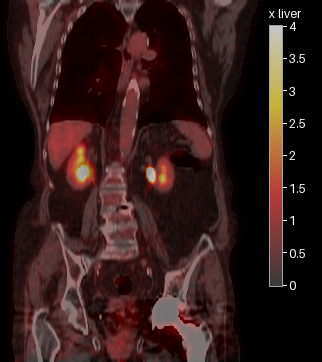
FDG PET/CT, coronal reformat; fused image.
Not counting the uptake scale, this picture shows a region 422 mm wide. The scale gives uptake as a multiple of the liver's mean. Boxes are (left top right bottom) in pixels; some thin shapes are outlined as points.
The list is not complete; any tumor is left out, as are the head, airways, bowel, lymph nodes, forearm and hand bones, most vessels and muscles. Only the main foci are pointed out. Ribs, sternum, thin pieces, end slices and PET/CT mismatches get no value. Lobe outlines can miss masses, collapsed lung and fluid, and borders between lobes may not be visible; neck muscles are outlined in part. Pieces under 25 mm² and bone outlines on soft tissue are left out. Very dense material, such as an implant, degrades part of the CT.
The plane lies in the back part of the trunk.
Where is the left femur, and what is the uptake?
Outline 159,300 162,303 173,303 174,306 177,306 178,317 183,321 184,325 196,325 197,328 201,325 201,330 205,337 208,336 208,331 211,339 207,346 204,361 188,361 183,337 173,324 164,324 163,327 157,327 154,324 152,309; about 0.1 x liver.
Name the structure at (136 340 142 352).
Left ischiopubic ramus.
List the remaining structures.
Left kidney: (151 156 175 192); about 1.4 x liver
Right ribs: (78 6 85 18) and (68 22 71 30) and (61 34 65 43) and (58 50 60 58) and (56 66 59 74) and (53 81 57 89) and (50 97 53 105) and (46 122 48 130) and (43 150 45 158) and (49 181 52 186)
Left gluteus minimus: (188 268 200 308)
Pulmonary artery: (143 53 155 61)
Right gluteus minimus: (54 268 65 305)
Right kidney: (66 144 89 189); about 1.5 x liver
Liver: (47 122 91 168); mean uptake on this slice 1.0 times the whole liver's mean
Right humerus: (38 0 47 2)
Portal or splenic vein: (177 140 188 143)
Left iliopsoas muscle: outline 138,203 143,203 150,212 158,239 166,253 166,258 163,258 161,253 155,249 153,243 146,239 140,224 140,215 137,211 and (176 256 190 270); about 0.4 x liver
Left gluteus medius: (202 253 223 317); about 0.3 x liver
Sacrum: (98 243 136 258) and (83 256 93 270); about 0.5 x liver
Right scapula: outline 48,0 69,0 69,2 64,2 63,5 56,9 45,31 44,40 38,53 35,83 32,86 31,62 40,15 39,3 47,3; about 0.3 x liver
Right gluteus medius: (29 231 58 308); about 0.4 x liver
Right ischiopubic ramus and ischium: (92 337 99 352)
Left ribs: (178 9 185 15) and (187 22 191 27) and (189 31 194 40) and (192 50 196 58) and (192 66 196 74) and (194 81 198 89) and (197 100 202 108) and (208 128 210 136)
Right iliac bone and acetabulum: outline 51,225 60,225 68,249 75,256 82,256 84,274 80,278 78,289 85,312 87,333 83,333 82,330 74,327 62,308 61,303 67,286 67,265 58,234 52,230; about 0.3 x liver
Vertebrae (parts of six levels): (119 0 137 5) and (121 9 134 18) and (102 169 125 186) and (100 190 128 211) and (102 206 131 227) and (102 225 136 242); about 0.5 x liver
Left humerus: (214 0 230 5)
Left pelvic bone: outline 203,234 207,234 210,237 213,249 207,255 203,255 191,271 185,293 185,308 173,308 172,305 169,305 168,308 162,308 157,318 157,324 155,327 151,327 152,309 157,300 160,300 163,295 167,271 180,271 181,268 186,267 188,262 192,261; about 0.3 x liver
Right femur: (32 309 59 361); about 0.2 x liver
Lower lobe of the right lung: (50 53 121 124); about 0.3 x liver
Left adrenal: (143 131 148 139)
Right iliacus muscle: (72 240 79 252)
Upper lobe of the right lung: (63 3 124 58); about 0.2 x liver
Spleen: (173 122 211 158); about 0.6 x liver
Lower lobe of the left lung: (138 72 205 127); about 0.2 x liver
Upper lobe of the left lung: (137 0 191 80); about 0.2 x liver
Right psoas muscle: (83 187 96 233); about 0.3 x liver
Aorta: (120 75 139 155) and (129 34 147 58); about 0.7 x liver
On PET there is increased uptake at (146 165 155 183) and (159 175 166 183), in or next to the left kidney (highest among them: peak above the display maximum of 4 x liver). Increased uptake in or close to the right kidney lies at (75 147 92 183); peak above the display maximum of 4 x liver.